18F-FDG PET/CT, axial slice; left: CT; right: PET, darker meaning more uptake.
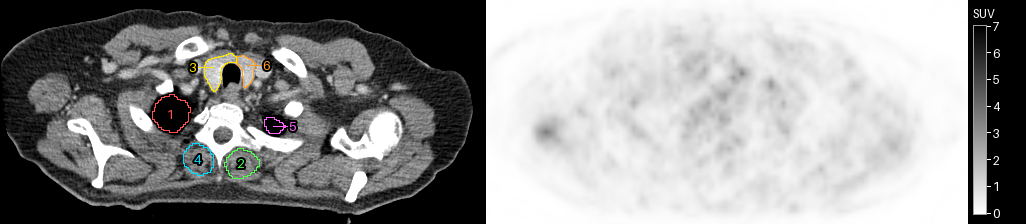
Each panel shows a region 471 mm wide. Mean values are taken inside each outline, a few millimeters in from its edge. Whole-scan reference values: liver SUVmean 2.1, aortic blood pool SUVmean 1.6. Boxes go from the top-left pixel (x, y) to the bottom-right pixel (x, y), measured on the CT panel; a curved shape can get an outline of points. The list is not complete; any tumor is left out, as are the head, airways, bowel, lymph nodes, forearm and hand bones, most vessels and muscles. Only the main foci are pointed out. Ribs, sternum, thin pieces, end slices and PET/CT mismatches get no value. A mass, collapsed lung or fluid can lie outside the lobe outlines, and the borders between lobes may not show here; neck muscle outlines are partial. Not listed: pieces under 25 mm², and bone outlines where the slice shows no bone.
The slice passes through the thoracic inlet.
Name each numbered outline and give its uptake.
1: upper lobe of the right lung
2: left paraspinal muscles, mean SUV 1.0
3: right lobe of the thyroid, mean SUV 1.5, below the liver
4: right paraspinal muscles, mean SUV 0.8
5: upper lobe of the left lung
6: left lobe of the thyroid, mean SUV 1.7, below the liver
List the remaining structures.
Left clavicle: (272, 48) to (306, 77); mean SUV 0.8
Right clavicle: (175, 37) to (210, 59); mean SUV 0.9
Left humerus: (367, 112) to (401, 152); mean SUV 0.7
Left scapula: (331, 128) to (386, 163) and (346, 168) to (366, 201); mean SUV 0.9
Right scapula: outline (81, 118) (88, 121) (104, 144) (125, 150) (134, 157) (120, 153) (111, 155) (103, 167) (99, 187) (92, 183) (98, 175) (98, 164) (89, 138) (68, 127) (70, 120); mean SUV 0.9
Vertebrae (parts of two levels): (211, 103) to (242, 121) and outline (209, 119) (223, 123) (211, 133) (218, 145) (227, 143) (234, 136) (228, 125) (237, 123) (259, 149) (237, 144) (224, 153) (218, 163) (208, 143) (195, 136); mean SUV 1.4
Right ribs: (157, 82) to (173, 93) and (131, 108) to (151, 130) and (195, 110) to (208, 122)
Left ribs: (284, 102) to (302, 115) and (246, 126) to (300, 150)
There is a focus of increased uptake at the level of the lower neck or upper chest, 16 cm right of the midline (SUV up to 3.4 here), at (56, 129) to (64, 135).